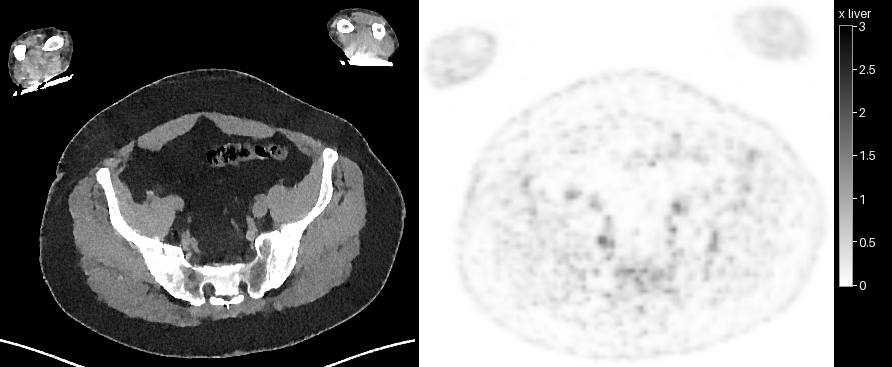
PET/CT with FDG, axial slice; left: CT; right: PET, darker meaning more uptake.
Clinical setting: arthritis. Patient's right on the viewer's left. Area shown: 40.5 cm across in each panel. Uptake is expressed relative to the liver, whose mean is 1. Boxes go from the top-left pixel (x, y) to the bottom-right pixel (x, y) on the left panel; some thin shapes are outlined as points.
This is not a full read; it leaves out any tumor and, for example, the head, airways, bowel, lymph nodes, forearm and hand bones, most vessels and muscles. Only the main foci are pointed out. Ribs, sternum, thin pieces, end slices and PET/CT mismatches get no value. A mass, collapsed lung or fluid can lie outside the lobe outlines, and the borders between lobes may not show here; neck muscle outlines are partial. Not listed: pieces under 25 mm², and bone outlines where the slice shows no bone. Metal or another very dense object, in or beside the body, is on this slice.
Pelvic level.
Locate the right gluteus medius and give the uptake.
Outline (79, 189) (87, 195) (91, 214) (102, 232) (141, 259) (147, 267) (147, 277) (137, 277) (100, 262) (79, 248) (71, 214) (71, 195); mean uptake 0.2 times the liver's.
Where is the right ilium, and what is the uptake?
Outline (104, 166) (110, 172) (111, 187) (123, 219) (144, 237) (154, 238) (163, 246) (179, 286) (176, 296) (150, 273) (140, 249) (112, 225) (106, 194) (97, 179) (98, 169); mean uptake 0.3 times the liver's.
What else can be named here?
Right deep back muscles: (196, 303) to (224, 317); mean uptake 0.2 times the liver's
Right gluteus minimus: outline (92, 186) (98, 187) (101, 192) (108, 222) (128, 245) (103, 232) (95, 220); mean uptake 0.2 times the liver's
Left iliopsoas: (265, 156) to (324, 223); mean uptake 0.2 times the liver's
Right gluteus maximus: (82, 259) to (185, 322); mean uptake 0.2 times the liver's
Right iliac artery: (148, 192) to (153, 197)
Left gluteus medius: (300, 166) to (362, 262); mean uptake 0.2 times the liver's
Left gluteus minimus: (325, 178) to (341, 214)
Left iliac vein: (252, 201) to (265, 217)
Right iliopsoas: (114, 183) to (175, 237); mean uptake 0.2 times the liver's
Sacrum: (164, 232) to (277, 310); mean uptake 0.4 times the liver's
Left iliac artery: (259, 195) to (264, 200)
Left ilium: outline (326, 148) (337, 152) (331, 166) (331, 199) (302, 232) (291, 271) (279, 287) (273, 288) (270, 277) (278, 235) (284, 226) (305, 217) (318, 201); mean uptake 0.4 times the liver's
Right iliac vein: (165, 196) to (184, 209)
Left gluteus maximus: (277, 244) to (356, 305); mean uptake 0.2 times the liver's
Left deep back muscles: (237, 301) to (258, 311)